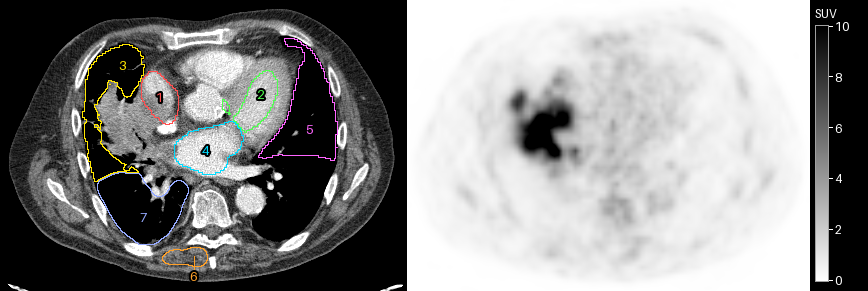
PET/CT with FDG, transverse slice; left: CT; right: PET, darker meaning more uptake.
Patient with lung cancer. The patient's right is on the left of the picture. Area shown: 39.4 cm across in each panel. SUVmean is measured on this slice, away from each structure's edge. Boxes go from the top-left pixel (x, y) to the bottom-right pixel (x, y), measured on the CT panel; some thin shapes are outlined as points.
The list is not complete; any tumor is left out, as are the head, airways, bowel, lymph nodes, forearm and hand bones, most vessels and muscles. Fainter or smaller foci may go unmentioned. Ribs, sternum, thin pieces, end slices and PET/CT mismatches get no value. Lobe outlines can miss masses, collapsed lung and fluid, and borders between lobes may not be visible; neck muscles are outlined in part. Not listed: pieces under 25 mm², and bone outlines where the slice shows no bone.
Thoracic level.
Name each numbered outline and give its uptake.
1: right atrium, mean SUV 2.1 outside the focus
2: left ventricle, mean SUV 1.6
3: middle lobe of the right lung, mean SUV 0.8
4: left atrium, mean SUV 2.2
5: upper lobe of the left lung, mean SUV 0.6
6: right paraspinal muscles, mean SUV 1.0
7: lower lobe of the right lung, mean SUV 0.9
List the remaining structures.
Lower lobe of the left lung: (250, 155) to (335, 241); mean SUV 0.6
Heart muscle: (222, 56) to (292, 141); mean SUV 1.4
Right ventricle: (179, 48) to (253, 89); mean SUV 1.8
Aorta: (182, 85) to (220, 120) and (236, 185) to (264, 214); mean SUV 2.0
Left paraspinal muscles: (219, 247) to (263, 266); mean SUV 1.2
Left scapula: (344, 165) to (367, 198)
Right scapula: (47, 180) to (86, 216)
Sternum: (172, 30) to (223, 48)
Vertebrae (parts of two levels): (193, 190) to (230, 227) and (187, 235) to (240, 247) and (210, 256) to (215, 267); mean SUV 2.9
Right ribs: (74, 44) to (103, 87) and (71, 110) to (80, 135) and (77, 153) to (89, 177) and (93, 196) to (106, 224) and (127, 244) to (152, 255)
Left ribs: (288, 33) to (312, 46) and (328, 68) to (340, 97) and (338, 124) to (346, 149) and (324, 175) to (337, 204) and (278, 233) to (306, 251)
An area of increased uptake lies in the chest, right of the midline, next to the middle lobe of the right lung and the right atrium, covering (100, 88) to (172, 177); peak above the display maximum of SUV 10. There is a focus of increased uptake in the right atrium (SUV up to 4.6 here), at (147, 78) to (154, 84).